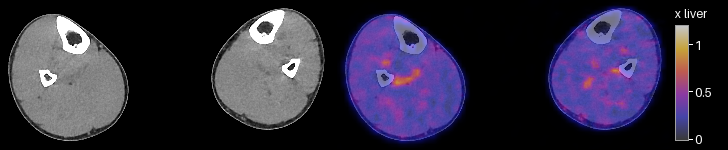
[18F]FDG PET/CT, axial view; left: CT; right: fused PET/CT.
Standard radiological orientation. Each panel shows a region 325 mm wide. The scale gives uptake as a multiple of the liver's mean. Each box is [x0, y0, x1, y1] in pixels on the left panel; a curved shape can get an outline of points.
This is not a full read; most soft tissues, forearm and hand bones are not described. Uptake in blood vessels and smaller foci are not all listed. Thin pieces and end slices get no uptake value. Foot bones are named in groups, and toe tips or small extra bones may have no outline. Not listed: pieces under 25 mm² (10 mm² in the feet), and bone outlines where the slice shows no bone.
Lower legs.
Structures:
Left fibula: [282, 57, 299, 76]
Right fibula: [39, 69, 57, 87]
Left tibia: [250, 9, 284, 44]; mean uptake 0.1 times the liver's
Right tibia: [56, 16, 89, 55]; mean uptake 0.1 times the liver's